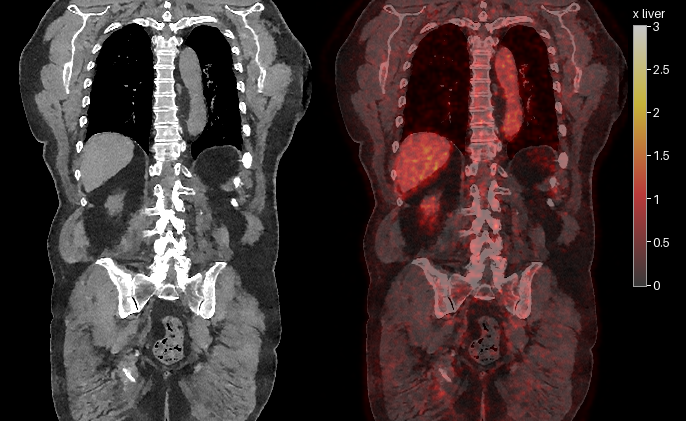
FDG PET/CT, coronal slice; CT on the left, PET fused with CT on the right.
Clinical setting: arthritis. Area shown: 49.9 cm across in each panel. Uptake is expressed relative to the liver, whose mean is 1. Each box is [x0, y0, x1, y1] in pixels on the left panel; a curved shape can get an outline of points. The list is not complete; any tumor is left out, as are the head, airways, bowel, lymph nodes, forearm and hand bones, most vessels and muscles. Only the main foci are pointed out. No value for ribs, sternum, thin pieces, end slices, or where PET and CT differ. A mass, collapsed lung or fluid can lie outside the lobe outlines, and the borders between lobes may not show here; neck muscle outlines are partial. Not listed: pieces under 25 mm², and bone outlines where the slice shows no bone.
The plane lies in the back part of the trunk.
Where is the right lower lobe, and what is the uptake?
At [86, 61, 153, 151]; mean uptake 0.2 times the liver's.
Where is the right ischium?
At [122, 366, 134, 381].
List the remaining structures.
Left ilium: [199, 262, 226, 318]; mean uptake 0.5 times the liver's
Right deep back muscles: [141, 0, 163, 19]; mean uptake 0.4 times the liver's
Left gluteus medius: [216, 267, 239, 316]; mean uptake 0.2 times the liver's
Right ilium: outline 101,257 107,257 116,269 130,276 130,298 135,306 135,311 123,318 118,313 118,292 116,287 108,278 106,270 99,264 94,263; mean uptake 0.4 times the liver's
Right kidney: [104, 192, 122, 214]
Left scapula: outline 257,1 263,5 262,8 250,10 245,15 245,18 256,34 259,46 257,59 265,70 261,89 258,86 260,67 255,58 257,56 257,40 250,27 246,25 243,15 229,8 234,10 248,9
Left ribs: [187, 15, 217, 24] and [225, 30, 234, 38] and [178, 36, 181, 43] and [232, 46, 238, 54] and [235, 64, 242, 71] and [237, 81, 243, 91] and [239, 102, 245, 113] and [243, 125, 249, 136] and [182, 141, 184, 149] and [243, 152, 250, 166] and [182, 166, 190, 175] and [235, 177, 242, 188] and [232, 200, 237, 206]
Left deep back muscles: [185, 205, 208, 260] and [171, 0, 190, 19]; mean uptake 0.3 times the liver's
Right ribs: [134, 17, 146, 25] and [104, 24, 118, 33] and [152, 34, 155, 43] and [92, 45, 99, 53] and [87, 61, 93, 69] and [83, 79, 90, 86] and [82, 96, 89, 106] and [80, 116, 85, 126] and [76, 141, 81, 151] and [149, 167, 153, 174] and [74, 171, 79, 179] and [80, 197, 85, 205]
Aorta: [179, 46, 206, 134]; mean uptake 0.9 times the liver's
Right gluteus maximus: [65, 319, 118, 420] and [120, 387, 138, 403]; mean uptake 0.3 times the liver's
Left gluteus maximus: [183, 292, 262, 420]; mean uptake 0.3 times the liver's
Sacrum: [131, 272, 201, 314]; mean uptake 0.4 times the liver's
Vertebrae (parts of 17 levels): [164, 1, 170, 8] and [162, 10, 170, 19] and [147, 17, 163, 28] and [169, 17, 187, 30] and [155, 36, 176, 53] and [155, 54, 174, 65] and [155, 67, 173, 79] and [155, 80, 173, 93] and [154, 94, 175, 108] and [154, 109, 177, 124] and [154, 125, 181, 140] and [154, 142, 179, 159] and [154, 162, 161, 175] and [174, 164, 179, 174] and outline 177,181 180,182 181,186 186,189 191,189 193,192 179,193 177,195 178,210 175,208 171,198 173,186 and [154, 185, 161, 196] and outline 158,199 161,201 162,208 174,212 173,215 179,220 179,234 177,234 170,219 166,221 163,230 160,231 160,216 143,213 146,209 154,209 and [179, 200, 184, 211] and outline 157,220 159,233 162,236 167,231 170,231 172,238 177,242 181,239 182,253 178,253 170,240 166,242 163,253 159,253 157,240 160,235 155,233 150,236 143,236 143,231 151,231 155,228 and [180, 220, 184, 233] and outline 182,237 184,237 185,248 184,253 180,255 185,257 184,268 180,266 180,262 176,257 172,255 167,257 165,265 160,268 157,259 158,255 154,250 155,240 160,256 165,254 168,249 175,250 177,254 182,254 and outline 155,256 159,269 163,269 167,265 167,269 163,271 161,275 157,274 156,271 150,268 145,268 153,264 and [174, 259, 190, 275]; mean uptake 0.6 times the liver's
Right gluteus medius: [71, 265, 115, 336]; mean uptake 0.2 times the liver's
Right upper lobe: [95, 22, 151, 74]; mean uptake 0.3 times the liver's
Right scapula: outline 69,4 75,4 80,11 84,12 104,10 101,13 89,14 74,37 71,70 66,91 63,84 63,65 71,58 72,37 83,20 80,14 68,8; mean uptake 0.5 times the liver's
Left lower lobe: [191, 50, 242, 156]; mean uptake 0.3 times the liver's
Left upper lobe: [187, 24, 232, 63]; mean uptake 0.3 times the liver's
Liver: [80, 131, 132, 191]; here 1.0 times the whole liver's mean